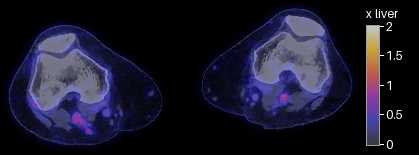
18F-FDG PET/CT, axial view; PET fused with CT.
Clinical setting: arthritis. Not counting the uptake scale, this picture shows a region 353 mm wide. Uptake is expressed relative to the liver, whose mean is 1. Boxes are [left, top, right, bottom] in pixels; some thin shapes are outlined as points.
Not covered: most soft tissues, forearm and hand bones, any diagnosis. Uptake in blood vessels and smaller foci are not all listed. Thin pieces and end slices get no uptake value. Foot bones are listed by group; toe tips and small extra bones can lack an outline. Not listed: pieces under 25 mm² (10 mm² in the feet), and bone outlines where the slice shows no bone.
Level of the knees.
| Structure | Location | Uptake |
|---|---|---|
| left femur | [253, 31, 330, 92] | mean uptake 0.1 times the liver's |
| right femur | [30, 48, 109, 110] | mean uptake 0.1 times the liver's |
| left patella | [286, 14, 324, 36] | mean uptake 0.1 times the liver's |
| right patella | [38, 33, 75, 53] | mean uptake 0.1 times the liver's |